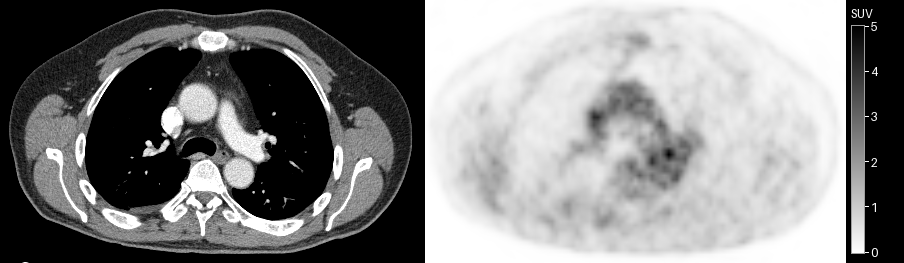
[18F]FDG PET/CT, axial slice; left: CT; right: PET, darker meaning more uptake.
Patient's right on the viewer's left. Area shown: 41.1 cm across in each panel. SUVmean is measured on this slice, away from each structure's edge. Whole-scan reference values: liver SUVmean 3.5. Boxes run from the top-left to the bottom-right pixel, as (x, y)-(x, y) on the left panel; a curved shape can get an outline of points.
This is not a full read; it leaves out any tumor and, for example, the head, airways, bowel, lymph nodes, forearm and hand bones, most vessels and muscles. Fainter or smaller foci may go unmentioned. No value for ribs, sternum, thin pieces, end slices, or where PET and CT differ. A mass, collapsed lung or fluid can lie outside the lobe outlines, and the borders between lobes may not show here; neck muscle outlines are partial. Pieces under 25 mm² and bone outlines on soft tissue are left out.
Thoracic level.
Left lower lobe, (233, 172)-(320, 219), SUVmean about 1.0, well below the liver. Right lower lobe: outline (181, 180) (177, 191) (169, 199) (141, 210) (125, 210) (124, 208) (136, 200) (149, 199) (172, 191). Left upper lobe, (230, 51)-(332, 191), SUVmean about 0.6, well below the liver. Right upper lobe (85, 49)-(200, 208): SUVmean about 0.6, well below the liver. Aorta, (181, 85)-(217, 121) and (224, 157)-(254, 188), SUVmean about 2.7, below the liver. The pulmonary artery is at (219, 102)-(263, 161), SUVmean about 2.5, below the liver. Left deep back muscles (208, 214)-(240, 238): SUVmean about 1.0. The right deep back muscles are at (164, 212)-(198, 236), SUVmean about 1.5. Left scapula at outline (365, 158) (371, 159) (369, 167) (356, 175) (347, 202) (327, 229) (330, 217) (341, 207) (349, 193) (356, 164). Right scapula at outline (49, 148) (61, 152) (61, 177) (64, 187) (73, 203) (85, 214) (85, 221) (64, 192) (59, 176) (59, 164) (47, 155) (46, 151). The sternum is at (198, 31)-(227, 50). The vertebrae (parts of two levels) are at (187, 160)-(223, 193) and (187, 195)-(201, 207) and (207, 197)-(221, 207) and (196, 205)-(218, 233) and (168, 205)-(186, 221) and (224, 211)-(237, 221), SUVmean about 2.5. The right ribs are at (87, 71)-(117, 114) and (76, 135)-(84, 167) and (81, 182)-(95, 204) and outline (183, 183) (187, 185) (189, 190) (187, 196) (173, 208) (167, 218) (163, 217) (158, 212) (181, 191) and (104, 209)-(140, 228). Left ribs at outline (285, 51) (292, 52) (314, 75) (323, 91) (329, 111) (322, 104) (318, 92) (307, 74) and (333, 148)-(341, 179) and outline (223, 188) (239, 206) (255, 217) (270, 222) (298, 220) (300, 225) (284, 235) (245, 225) (221, 196) and (313, 194)-(329, 215).